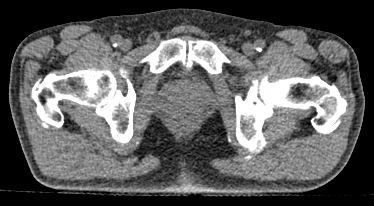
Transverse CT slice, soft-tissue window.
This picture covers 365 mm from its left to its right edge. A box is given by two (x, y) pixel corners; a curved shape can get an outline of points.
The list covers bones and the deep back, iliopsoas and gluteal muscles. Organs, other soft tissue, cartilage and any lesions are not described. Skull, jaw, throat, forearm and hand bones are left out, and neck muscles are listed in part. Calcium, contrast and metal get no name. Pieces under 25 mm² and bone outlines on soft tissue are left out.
Pelvic level.
Structures:
- Left ischium: (235, 91)-(271, 156)
- Left pubis: (188, 40)-(228, 73)
- Right acetabulum and ischium: (97, 79)-(134, 144)
- Right pubis: (143, 39)-(185, 73)
- Right acetabulum: (120, 69)-(127, 76)
- Left femur: (258, 75)-(345, 133)
- Right femur: (32, 66)-(116, 126)
- Left gluteus maximus: (221, 134)-(342, 178)
- Right gluteus maximus: (31, 125)-(151, 176)
- Left iliopsoas muscle: (265, 42)-(305, 70)
- Right iliopsoas muscle: (77, 34)-(111, 61)